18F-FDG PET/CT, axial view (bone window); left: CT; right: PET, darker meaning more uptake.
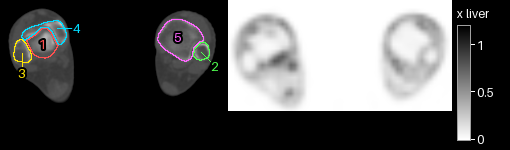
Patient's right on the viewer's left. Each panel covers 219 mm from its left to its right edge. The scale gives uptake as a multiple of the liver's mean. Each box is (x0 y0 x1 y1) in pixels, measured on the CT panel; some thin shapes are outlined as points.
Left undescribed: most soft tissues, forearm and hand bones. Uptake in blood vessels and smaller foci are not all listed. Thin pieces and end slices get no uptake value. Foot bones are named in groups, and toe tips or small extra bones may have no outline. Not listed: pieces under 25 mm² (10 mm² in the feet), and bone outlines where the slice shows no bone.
Ankle or foot level.
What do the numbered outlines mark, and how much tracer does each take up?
1: right tarsal bones, about 0.1 x liver
2: left fibula, about 0.2 x liver
3: right fibula, about 0.2 x liver
4: right tibia, about 0.3 x liver
5: left tibia, about 0.1 x liver